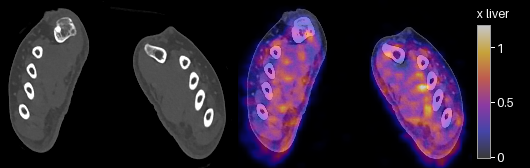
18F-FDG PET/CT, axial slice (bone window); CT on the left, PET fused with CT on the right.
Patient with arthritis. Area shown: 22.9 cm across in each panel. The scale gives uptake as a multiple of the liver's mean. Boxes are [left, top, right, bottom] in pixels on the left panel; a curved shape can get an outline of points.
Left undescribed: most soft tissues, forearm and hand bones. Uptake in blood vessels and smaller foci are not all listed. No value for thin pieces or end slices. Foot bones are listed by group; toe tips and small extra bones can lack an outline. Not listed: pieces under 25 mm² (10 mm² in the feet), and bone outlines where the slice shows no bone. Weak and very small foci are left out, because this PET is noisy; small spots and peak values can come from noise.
Ankle or foot level.
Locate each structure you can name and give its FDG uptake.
On this slice:
Left metatarsal bones: outline 182,53 190,59 191,68 198,73 199,83 205,92 204,106 199,111 194,106 195,93 189,88 188,72 180,65 179,56 and [145, 43, 167, 63] and [203, 107, 214, 128]; mean uptake 0.5 times the liver's
Right metatarsal bones: [23, 44, 42, 100] and [54, 16, 75, 42] and [19, 102, 29, 118]; mean uptake 0.4 times the liver's